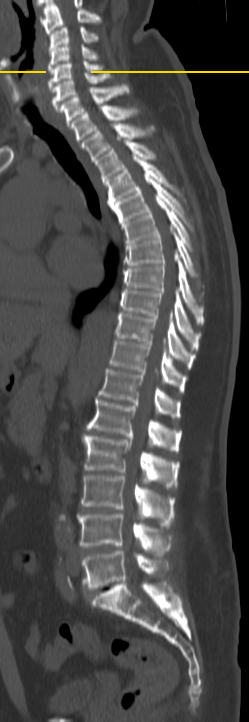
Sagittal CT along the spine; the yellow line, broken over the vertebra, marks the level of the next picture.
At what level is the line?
The line crosses the C5 vertebral body.
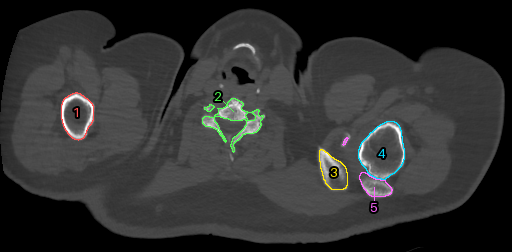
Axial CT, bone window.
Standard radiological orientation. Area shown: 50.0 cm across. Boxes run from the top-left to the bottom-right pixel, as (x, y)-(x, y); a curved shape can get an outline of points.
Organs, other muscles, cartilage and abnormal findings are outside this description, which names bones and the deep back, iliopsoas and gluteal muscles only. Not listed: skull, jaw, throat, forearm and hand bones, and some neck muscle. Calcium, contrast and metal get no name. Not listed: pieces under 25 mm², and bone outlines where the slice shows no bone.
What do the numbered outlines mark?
1: right humerus
2: C5 vertebra
3: left clavicle
4: left humerus
5: left scapula
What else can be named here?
Left deep back muscles (part): (243, 155)-(250, 163)